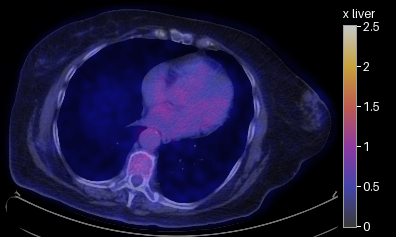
[18F]FDG PET/CT, transverse slice; fused image.
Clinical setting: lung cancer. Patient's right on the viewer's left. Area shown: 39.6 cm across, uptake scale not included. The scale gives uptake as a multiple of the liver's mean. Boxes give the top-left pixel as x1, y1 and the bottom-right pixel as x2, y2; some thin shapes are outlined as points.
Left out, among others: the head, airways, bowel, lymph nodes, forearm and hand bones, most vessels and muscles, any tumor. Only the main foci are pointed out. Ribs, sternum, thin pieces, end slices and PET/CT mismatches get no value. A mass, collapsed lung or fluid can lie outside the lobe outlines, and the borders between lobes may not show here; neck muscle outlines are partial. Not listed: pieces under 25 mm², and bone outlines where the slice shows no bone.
Thoracic level.
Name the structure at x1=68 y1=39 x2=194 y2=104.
Middle lobe of the right lung, about 0.2 x liver.
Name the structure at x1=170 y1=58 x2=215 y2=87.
Right ventricle, about 0.6 x liver.
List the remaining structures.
Left atrium: x1=148 y1=108 x2=196 y2=136; about 0.7 x liver
Left paraspinal muscles: x1=134 y1=195 x2=163 y2=212; about 0.3 x liver
Vertebrae (parts of two levels): x1=112 y1=151 x2=155 y2=201 and x1=127 y1=192 x2=134 y2=205; about 0.8 x liver
Sternum: x1=170 y1=31 x2=192 y2=44
Right ribs: x1=83 y1=43 x2=105 y2=60 and x1=65 y1=68 x2=74 y2=81 and x1=57 y1=91 x2=63 y2=107 and x1=53 y1=125 x2=60 y2=155 and x1=79 y1=172 x2=123 y2=187
Left ventricle: x1=180 y1=83 x2=224 y2=125; about 0.7 x liver
Right paraspinal muscles: x1=99 y1=191 x2=126 y2=203
Lower lobe of the right lung: x1=58 y1=87 x2=143 y2=180; about 0.3 x liver
Lower lobe of the left lung: x1=158 y1=136 x2=241 y2=202; about 0.3 x liver
Right atrium: x1=140 y1=66 x2=165 y2=108; about 0.6 x liver
Heart muscle: outline 215,74 229,80 232,86 231,103 219,124 208,131 200,131 197,126 208,122 219,112 224,100 224,88 220,83 215,83 198,97 192,95 189,89
Upper lobe of the left lung: x1=208 y1=50 x2=253 y2=152; about 0.2 x liver
Aorta: x1=138 y1=128 x2=159 y2=149 and x1=172 y1=89 x2=176 y2=94; about 0.7 x liver
Left ribs: x1=245 y1=70 x2=254 y2=87 and x1=254 y1=101 x2=258 y2=115 and x1=247 y1=125 x2=253 y2=143 and x1=216 y1=161 x2=240 y2=191 and x1=161 y1=198 x2=192 y2=208